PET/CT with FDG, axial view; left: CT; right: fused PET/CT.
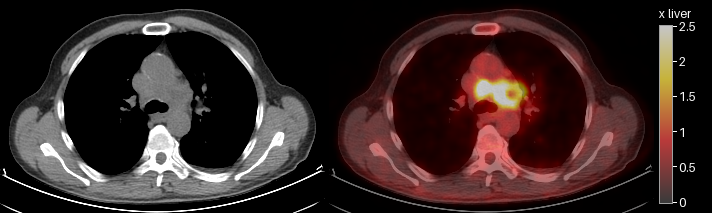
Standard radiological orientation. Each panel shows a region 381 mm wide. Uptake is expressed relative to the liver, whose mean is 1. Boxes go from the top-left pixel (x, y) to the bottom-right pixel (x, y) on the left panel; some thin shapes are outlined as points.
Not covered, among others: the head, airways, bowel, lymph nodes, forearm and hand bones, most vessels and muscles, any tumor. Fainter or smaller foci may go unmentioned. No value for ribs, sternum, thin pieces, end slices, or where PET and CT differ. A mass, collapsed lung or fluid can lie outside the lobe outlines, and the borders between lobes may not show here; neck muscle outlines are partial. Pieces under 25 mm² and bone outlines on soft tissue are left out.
Thoracic level.
Structures:
Left lower lobe: (180, 129) to (249, 169); mean uptake 0.3 times the liver's
Right lower lobe: (81, 128) to (147, 174); mean uptake 0.2 times the liver's
Left upper lobe: (166, 32) to (256, 134); mean uptake 0.2 times the liver's
Right upper lobe: (65, 36) to (161, 154); mean uptake 0.2 times the liver's
Aorta: (142, 53) to (174, 83) and (167, 110) to (190, 136); mean uptake 0.8 times the liver's
Left deep back muscles: (164, 173) to (190, 189); mean uptake 0.3 times the liver's
Right deep back muscles: (130, 172) to (156, 191); mean uptake 0.3 times the liver's
Left scapula: outline (278, 132) (283, 134) (281, 143) (272, 146) (258, 164) (236, 179) (238, 174) (249, 169) (261, 158) (273, 137)
Right scapula: outline (43, 143) (50, 144) (66, 167) (75, 174) (87, 179) (88, 184) (67, 171) (55, 156) (46, 155) (41, 149)
Sternum: (143, 23) to (170, 35)
Vertebrae (parts of two levels): (156, 126) to (170, 137) and outline (155, 128) (172, 141) (170, 157) (182, 168) (185, 177) (181, 178) (168, 168) (161, 172) (148, 169) (137, 175) (137, 169) (150, 159) (147, 144) (150, 133) and (157, 175) to (161, 185)
Right ribs: (69, 51) to (84, 74) and (58, 102) to (63, 119) and (62, 133) to (72, 149) and (144, 151) to (147, 158) and (80, 165) to (104, 180)
Left ribs: (233, 50) to (253, 74) and (256, 106) to (262, 127) and (243, 141) to (254, 159) and (173, 148) to (188, 168) and (195, 171) to (227, 181)
An area of increased uptake lies in the chest, near the midline, next to the aorta, covering (145, 80) to (198, 108); peak over 2.5 x liver, where the scale ends.